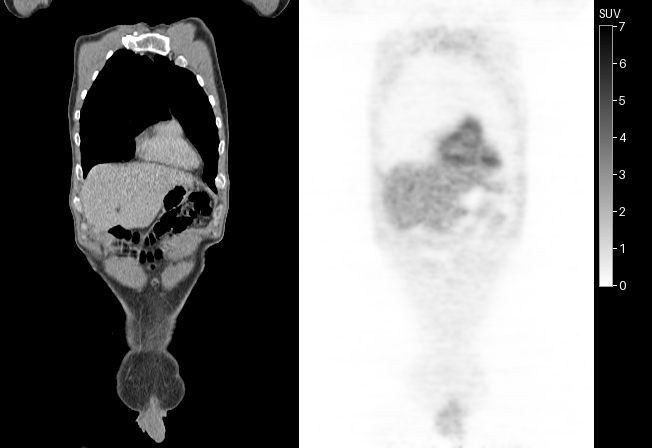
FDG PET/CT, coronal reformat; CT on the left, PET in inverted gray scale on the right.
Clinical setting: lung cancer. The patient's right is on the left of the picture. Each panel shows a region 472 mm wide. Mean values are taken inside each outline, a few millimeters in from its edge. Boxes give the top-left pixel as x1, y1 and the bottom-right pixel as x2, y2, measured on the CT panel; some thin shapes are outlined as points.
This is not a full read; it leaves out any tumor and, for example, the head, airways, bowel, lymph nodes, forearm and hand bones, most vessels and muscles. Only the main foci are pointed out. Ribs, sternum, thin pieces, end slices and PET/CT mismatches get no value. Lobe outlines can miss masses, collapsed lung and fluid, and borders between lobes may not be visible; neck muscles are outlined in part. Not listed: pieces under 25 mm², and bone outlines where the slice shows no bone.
The plane lies in the front part of the trunk.
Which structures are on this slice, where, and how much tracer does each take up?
[{"structure": "liver", "location": "x1=81 y1=163 x2=191 y2=231", "uptake": "SUVmean 2.2"}, {"structure": "right lower lobe", "location": "x1=81 y1=146 x2=120 y2=175", "uptake": "SUVmean 0.3, well below the liver"}, {"structure": "right middle lobe", "location": "x1=80 y1=118 x2=146 y2=160", "uptake": "SUVmean 0.3, well below the liver"}, {"structure": "left upper lobe", "location": "x1=154 y1=56 x2=218 y2=186", "uptake": "SUVmean 0.3, well below the liver"}, {"structure": "right upper lobe", "location": "x1=80 y1=51 x2=168 y2=125", "uptake": "SUVmean 0.3, well below the liver"}, {"structure": "stomach", "location": "x1=161 y1=184 x2=189 y2=211", "uptake": "SUVmean 0.6, well below the liver"}, {"structure": "myocardium", "location": "x1=194 y1=152 x2=196 y2=160"}, {"structure": "right ventricle", "location": "x1=141 y1=120 x2=196 y2=170", "uptake": "SUVmean 3.1, above the liver"}, {"structure": "sternum", "location": "x1=134 y1=34 x2=168 y2=53"}, {"structure": "right ribs", "location": "x1=123 y1=37 x2=126 y2=46 and x1=106 y1=51 x2=111 y2=59 and x1=93 y1=71 x2=97 y2=80 and x1=82 y1=90 x2=85 y2=98 and x1=75 y1=111 x2=79 y2=119 and x1=75 y1=135 x2=80 y2=145 and x1=76 y1=165 x2=81 y2=179 and x1=74 y1=197 x2=78 y2=201"}, {"structure": "left ribs", "location": "x1=180 y1=56 x2=185 y2=65 and x1=196 y1=75 x2=202 y2=85 and x1=208 y1=96 x2=213 y2=106 and x1=215 y1=118 x2=219 y2=128 and x1=218 y1=142 x2=223 y2=153 and x1=219 y1=176 x2=224 y2=183"}]